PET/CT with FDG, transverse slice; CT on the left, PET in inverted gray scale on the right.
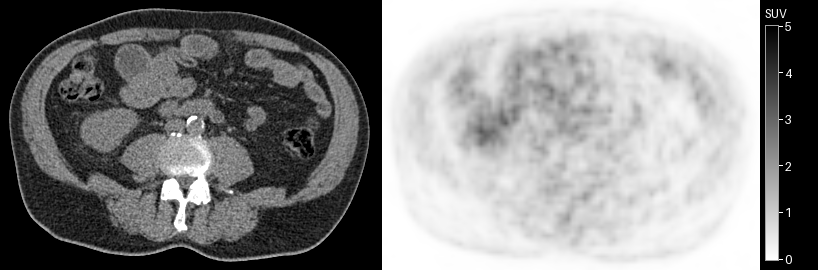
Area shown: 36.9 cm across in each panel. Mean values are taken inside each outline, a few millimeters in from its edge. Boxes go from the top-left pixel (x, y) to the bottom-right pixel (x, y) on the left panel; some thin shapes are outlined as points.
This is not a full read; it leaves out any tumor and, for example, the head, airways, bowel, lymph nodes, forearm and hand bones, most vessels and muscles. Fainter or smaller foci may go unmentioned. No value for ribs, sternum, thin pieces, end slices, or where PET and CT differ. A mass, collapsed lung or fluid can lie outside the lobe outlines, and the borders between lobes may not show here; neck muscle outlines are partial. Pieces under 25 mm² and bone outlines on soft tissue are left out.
Abdomen.
Right kidney (82, 108) to (136, 152): SUVmean 2.3. Aorta (186, 116) to (204, 133): SUVmean 1.7. Inferior vena cava: (165, 119) to (184, 130). Left deep back muscles (191, 197) to (253, 241): SUVmean 0.8. Right deep back muscles (111, 196) to (173, 238): SUVmean 0.7. Left psoas, (214, 137) to (250, 184), SUVmean 1.0. Right psoas (122, 134) to (161, 178): SUVmean 1.0. Vertebrae (parts of two levels), outline (199, 147) (207, 151) (210, 160) (202, 173) (208, 184) (210, 199) (207, 203) (203, 201) (202, 193) (191, 187) (198, 176) (171, 172) (171, 168) (179, 165) (201, 165) (205, 157) and (160, 179) to (178, 199) and (168, 188) to (185, 229) and (189, 190) to (202, 203), SUVmean 1.2.